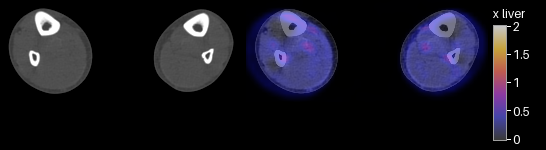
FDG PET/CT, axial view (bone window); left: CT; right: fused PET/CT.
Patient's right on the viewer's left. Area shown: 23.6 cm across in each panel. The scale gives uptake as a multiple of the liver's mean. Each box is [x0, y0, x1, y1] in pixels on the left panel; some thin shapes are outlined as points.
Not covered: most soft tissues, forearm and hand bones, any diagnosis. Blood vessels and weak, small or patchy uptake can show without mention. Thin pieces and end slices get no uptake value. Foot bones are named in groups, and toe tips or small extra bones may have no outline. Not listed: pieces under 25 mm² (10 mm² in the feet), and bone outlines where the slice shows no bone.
Lower legs.
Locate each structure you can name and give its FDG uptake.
Outlined structures:
Left fibula: [201, 48, 213, 63]
Right fibula: [28, 50, 40, 66]
Left tibia: [183, 12, 209, 37]; mean uptake 0.2 times the liver's
Right tibia: [34, 11, 60, 36]; mean uptake 0.3 times the liver's